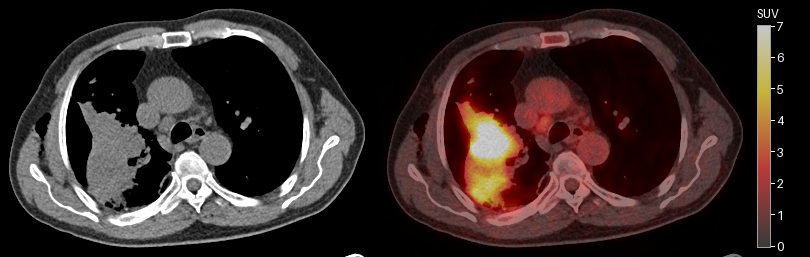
[18F]FDG PET/CT, axial view; CT on the left, PET fused with CT on the right.
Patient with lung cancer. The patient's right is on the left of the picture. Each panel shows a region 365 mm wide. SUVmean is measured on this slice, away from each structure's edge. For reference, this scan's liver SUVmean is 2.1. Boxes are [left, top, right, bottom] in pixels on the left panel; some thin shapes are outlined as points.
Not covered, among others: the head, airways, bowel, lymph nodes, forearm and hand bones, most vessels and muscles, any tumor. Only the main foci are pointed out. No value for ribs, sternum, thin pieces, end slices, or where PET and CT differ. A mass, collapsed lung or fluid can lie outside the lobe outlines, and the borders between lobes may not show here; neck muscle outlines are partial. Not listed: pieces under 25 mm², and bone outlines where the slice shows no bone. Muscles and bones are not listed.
Thoracic level.
Left lower lobe [216, 155, 290, 194]: SUVmean 0.6, well below the liver. Left upper lobe [174, 37, 302, 169]: SUVmean 0.5, well below the liver. Right upper lobe outline 116,50 142,52 144,55 141,66 130,81 135,90 133,115 136,123 131,123 116,105 113,110 105,108 92,96 93,91 75,101 86,150 82,183 72,166 66,140 69,103 83,70 and [137, 128, 170, 195] and [145, 197, 154, 202]: SUVmean 0.7, well below the liver. Aorta [149, 78, 193, 113] and [199, 132, 231, 165]: SUVmean 1.6, below the liver.
An area of increased uptake lies in the chest, right of the midline, next to the right upper lobe, covering [85, 102, 142, 206]; peak above SUV 7, the top of the scale. Focal uptake in the chest, right of the midline, at [163, 119, 169, 125]: peak SUV 3.2 in this picture.